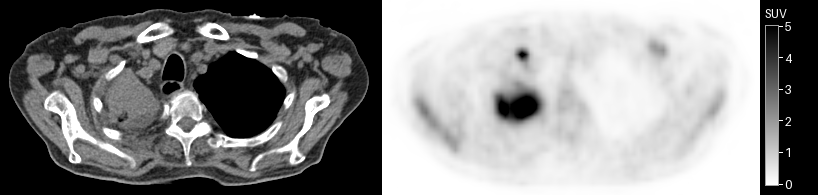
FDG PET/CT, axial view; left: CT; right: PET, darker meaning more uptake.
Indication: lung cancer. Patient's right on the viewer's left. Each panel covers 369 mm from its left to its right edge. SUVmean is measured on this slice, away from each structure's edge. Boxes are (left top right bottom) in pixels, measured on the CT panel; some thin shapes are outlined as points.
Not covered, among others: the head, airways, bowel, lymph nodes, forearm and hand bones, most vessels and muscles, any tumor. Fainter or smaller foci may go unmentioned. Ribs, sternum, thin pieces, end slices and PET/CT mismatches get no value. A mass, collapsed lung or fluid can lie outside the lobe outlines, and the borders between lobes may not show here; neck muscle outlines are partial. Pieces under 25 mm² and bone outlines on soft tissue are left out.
Chest.
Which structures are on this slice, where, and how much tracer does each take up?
| Structure | Location | Uptake |
|---|---|---|
| upper lobe of the left lung | (194 52 284 136) | mean SUV 0.2 |
| left lobe of the thyroid | (180 43 189 50) | - |
| right lobe of the thyroid | (153 41 175 57) | mean SUV 0.6 |
| left paraspinal muscles | (192 139 217 159) | mean SUV 0.5 |
| right paraspinal muscles | (152 136 182 161) | mean SUV 0.5 |
| left clavicle | (199 23 228 39) | mean SUV 0.5 |
| right clavicle | (136 23 170 42) | mean SUV 0.6 |
| left scapula | outline 324,94 329,103 315,113 309,129 298,141 298,151 303,157 300,161 290,162 288,151 282,151 277,159 268,162 264,161 265,157 257,155 264,151 268,155 266,158 271,159 273,151 287,144 302,128 305,103 | mean SUV 0.7 |
| right scapula | outline 54,92 63,94 71,103 87,132 119,154 104,147 98,149 94,142 77,138 73,149 78,152 80,160 71,161 62,133 61,117 45,107 46,98 | mean SUV 0.9 |
| vertebrae (parts of three levels) | (171 91 193 102) and outline 191,99 196,99 201,106 201,119 197,121 183,115 176,125 182,131 190,132 204,123 207,131 191,140 188,164 182,142 166,133 166,128 172,124 172,106 and (208 139 217 147) | mean SUV 1.1 |
| right ribs | (106 62 124 79) and (94 99 100 111) and (105 128 119 138) | - |
| left ribs | (237 51 257 58) and (272 66 287 81) and (285 92 293 108) and outline 279,123 281,124 270,138 254,145 223,145 218,141 218,136 253,139 | - |
A focus of increased uptake lies in the chest, right of the midline, at (113 88 159 122); peak above the display maximum of SUV 5. Focal uptake in the chest, right of the midline, at (134 49 146 60): peak above the display maximum of SUV 5.